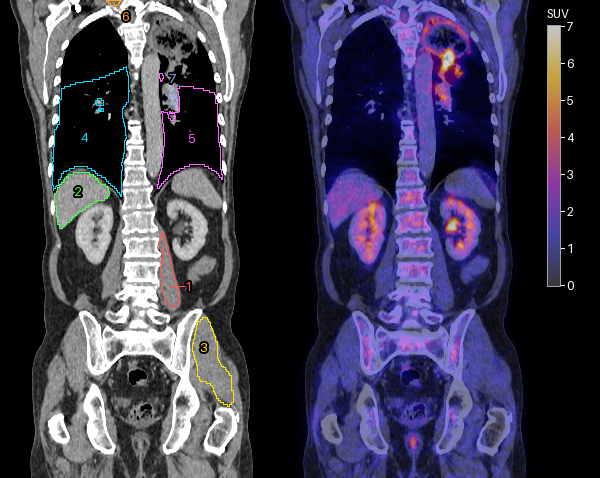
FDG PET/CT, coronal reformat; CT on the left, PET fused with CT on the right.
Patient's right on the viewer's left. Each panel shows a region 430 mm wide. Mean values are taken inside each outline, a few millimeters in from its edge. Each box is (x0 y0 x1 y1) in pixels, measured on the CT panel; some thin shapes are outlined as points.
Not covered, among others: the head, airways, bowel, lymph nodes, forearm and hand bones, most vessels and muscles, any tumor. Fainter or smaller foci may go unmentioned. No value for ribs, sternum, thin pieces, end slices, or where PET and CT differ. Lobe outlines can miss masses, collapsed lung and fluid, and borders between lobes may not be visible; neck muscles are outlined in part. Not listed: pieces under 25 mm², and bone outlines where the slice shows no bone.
The plane lies in the back part of the trunk.
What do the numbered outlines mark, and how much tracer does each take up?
1: left psoas, SUVmean 1.2
2: liver, SUVmean 2.1
3: left gluteus medius, SUVmean 1.1
4: right lower lobe, SUVmean 0.5
5: left lower lobe, SUVmean 0.5
6: right deep back muscles
7: pulmonary artery
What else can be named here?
Left kidney: (167 199 207 260); SUVmean 2.8
Right kidney: (75 202 112 263); SUVmean 3.0
Left upper lobe: (183 45 214 91); SUVmean 0.5
Right upper lobe: (61 19 126 87); SUVmean 0.4
Spleen: (171 167 221 207); SUVmean 1.0
Aorta: (141 54 162 177); SUVmean 1.6
Left gluteus maximus: (232 381 236 395)
Right gluteus maximus: (45 356 62 410) and (59 463 67 477); SUVmean 1.2
Right gluteus medius: (62 317 85 374); SUVmean 1.1
Left gluteus minimus: (196 382 201 387)
Right psoas: (103 227 121 295); SUVmean 1.1
Left hip bone: (162 309 201 453); SUVmean 1.4
Right hip bone: (83 384 114 453); SUVmean 1.0
Right ilium: (79 311 105 374); SUVmean 1.9
Sacrum: (101 326 174 368); SUVmean 1.7
Right clavicle: (68 0 78 5)
Left femur: (204 407 237 455); SUVmean 0.6
Right femur: (48 412 68 443); SUVmean 0.4
Left scapula: outline 193,0 224,0 225,2 222,23 228,43 229,66 233,77 231,95 228,100 223,98 226,91 226,58 216,24 203,8 199,8 193,3; SUVmean 1.3
Right scapula: outline 62,0 67,0 70,6 67,16 65,16 62,20 55,24 47,39 47,50 44,64 44,83 47,94 47,100 45,102 43,98 43,64 46,51 46,39 48,36 46,29 46,17 48,16 50,4 58,6 62,3; SUVmean 1.4
Vertebrae (parts of 15 levels): (120 0 142 8) and outline 147,2 152,2 152,5 142,13 140,17 142,23 137,25 123,25 122,27 125,21 118,16 111,16 110,11 106,8 106,6 112,6 118,11 124,9 124,20 133,24 136,20 136,7 144,6 and (124 28 145 44) and (127 45 143 59) and (132 60 140 66) and (128 122 138 123) and (126 126 141 141) and (124 146 143 164) and (122 167 148 185) and (122 187 152 207) and (122 212 156 233) and (123 238 159 256) and (123 262 158 282) and (116 285 156 306) and (105 307 127 323) and (147 309 168 323) and (139 311 143 316) and (129 319 146 327); SUVmean 2.2
Right ribs: outline 100,9 105,9 106,11 103,16 99,16 98,18 95,18 94,20 91,20 85,25 79,27 81,22 84,21 89,15 93,15 and (118 26 122 35) and (61 41 67 50) and (56 58 61 66) and (54 77 58 85) and (53 96 58 106) and (52 114 58 125) and (49 137 53 145) and (48 163 51 175) and (51 201 53 215)
Left ribs: outline 155,4 170,7 178,13 182,20 172,16 168,12 163,12 162,10 153,10 and (144 24 148 29) and (197 32 204 40) and (209 52 214 63) and (214 73 219 81) and (216 94 221 102) and (218 114 223 125) and (220 135 224 145) and (221 161 225 173) and (223 202 225 211)
Increased uptake in or close to the left kidney lies at (172 217 184 231), (184 242 189 248) and (193 210 199 228); brightest of these: peak above SUV 7, the top of the scale. Increased uptake in or close to the right kidney lies at (86 236 90 241), (94 242 98 246) and (95 202 103 235); brightest of these: peak SUV 5.5 in this picture.
Increased uptake in the chest, left of the midline covers (150 47 189 83) (peak above SUV 7, the top of the scale). Increased uptake in the lower neck or upper chest, left of the midline covers (147 17 196 42) (peak SUV 4.6 in this picture). There is a focus of increased uptake in the chest, left of the midline, next to the aorta and the pulmonary artery (peak SUV 4.6 in this picture), at (161 82 171 100).